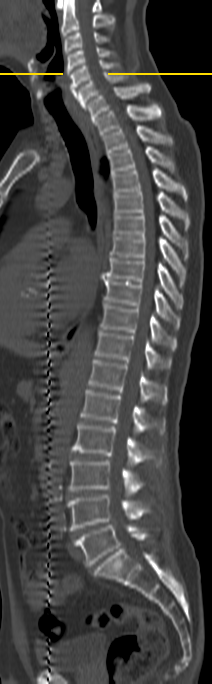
Sagittal CT along the spine; the yellow line, broken over the vertebra, marks the level of the next picture.
The slice is at C5.
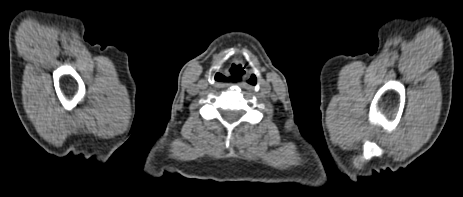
Transverse CT slice, soft-tissue window.
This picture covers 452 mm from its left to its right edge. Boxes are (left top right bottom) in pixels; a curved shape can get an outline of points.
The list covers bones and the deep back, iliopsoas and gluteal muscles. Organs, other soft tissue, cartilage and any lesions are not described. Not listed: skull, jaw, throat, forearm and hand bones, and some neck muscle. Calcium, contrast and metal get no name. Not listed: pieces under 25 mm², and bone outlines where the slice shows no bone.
The C5 vertebra is at (200 90 263 122). Part of C6 at (219 116 238 137) and (206 106 218 114). Left humerus: (368 80 404 132). Right humerus: (53 64 84 110). Left scapula: (363 142 381 159). The left deep back muscles (part) are at (239 133 257 151). Right deep back muscles (part): (201 138 212 146).